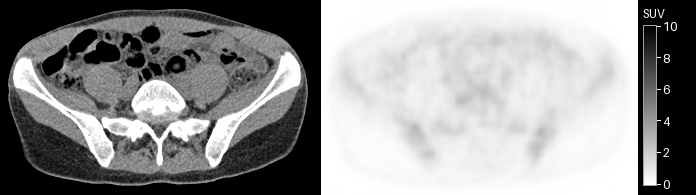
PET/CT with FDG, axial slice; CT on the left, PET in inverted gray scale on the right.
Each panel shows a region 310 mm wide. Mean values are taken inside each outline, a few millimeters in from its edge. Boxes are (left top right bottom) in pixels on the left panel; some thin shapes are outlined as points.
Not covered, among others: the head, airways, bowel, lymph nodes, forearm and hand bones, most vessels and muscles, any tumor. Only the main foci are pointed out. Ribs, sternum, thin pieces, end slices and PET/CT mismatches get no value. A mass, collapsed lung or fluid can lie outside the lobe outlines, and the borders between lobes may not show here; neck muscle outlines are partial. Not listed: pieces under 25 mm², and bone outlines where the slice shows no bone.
The slice passes through the pelvis.
The left iliac artery is at (178 75 187 82). The right iliac artery is at (128 76 134 81). Left iliac vein: (168 75 191 98). The right iliac vein is at (121 81 136 98). Left deep back muscles, (165 144 204 172), SUVmean 0.6. Right deep back muscles (115 142 154 171): SUVmean 0.5. Left gluteus medius, outline 286,90 293,90 293,100 281,117 239,143 232,143 240,125 249,116, SUVmean 0.5. Right gluteus medius outline 21,92 30,93 70,119 84,136 84,145 37,120 21,101: SUVmean 0.6. The left psoas is at (186 64 227 103), SUVmean 0.8. Left iliacus outline 269,72 273,72 273,78 253,100 225,114 214,111 215,105 223,99: SUVmean 0.9. Right iliopsoas, (44 65 122 112), SUVmean 0.8. Left ilium, outline 286,50 299,65 299,83 269,98 246,115 234,129 219,163 211,166 206,157 206,144 218,119 241,112 268,88 277,72 280,56, SUVmean 1.7. The right ilium is at outline 20,56 30,58 34,74 55,99 99,122 113,149 108,166 100,165 80,127 68,115 33,92 15,86 14,69, SUVmean 1.7. The sacrum is at outline 138,116 144,116 142,121 158,139 175,120 174,116 178,121 208,119 208,124 202,131 188,135 187,140 169,131 162,139 160,157 157,157 157,142 148,132 132,140 127,135 109,131 101,121 103,118 134,121, SUVmean 1.5. Vertebra, (132 81 184 114), SUVmean 2.1.